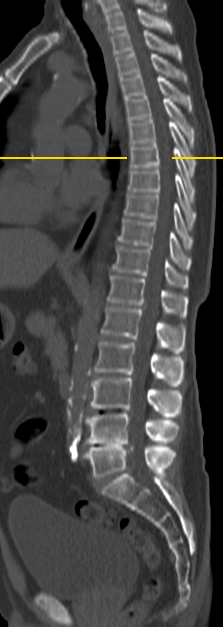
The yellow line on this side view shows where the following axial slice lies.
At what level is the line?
The line runs through the body of T7.
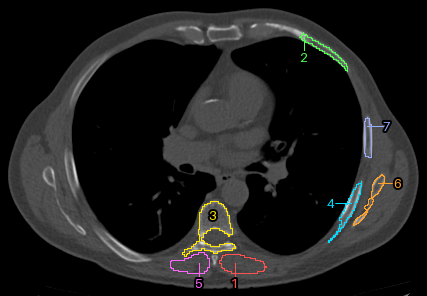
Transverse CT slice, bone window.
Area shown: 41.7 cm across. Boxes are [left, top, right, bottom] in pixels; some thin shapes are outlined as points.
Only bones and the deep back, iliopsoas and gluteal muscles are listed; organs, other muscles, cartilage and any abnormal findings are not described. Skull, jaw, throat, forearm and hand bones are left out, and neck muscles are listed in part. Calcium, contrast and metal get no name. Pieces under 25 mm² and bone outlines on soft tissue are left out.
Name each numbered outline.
1: left deep back muscles
2: left 5th rib
3: T7 vertebra
4: left 7th rib
5: right deep back muscles
6: left scapula
7: left 6th rib
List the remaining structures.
Part of T6: [211, 255, 217, 263]
Right 5th rib: outline 105,55 107,56 103,62 90,75 77,99 70,106 71,95 81,78 96,61 101,60
Right 6th rib: [65, 151, 78, 199]
Right 7th rib: outline 98,229 106,232 130,251 144,255 150,260 128,260 119,256 96,233
Sternum: [205, 25, 240, 41]
Right scapula: outline 46,167 51,167 54,171 56,194 60,207 73,222 83,228 84,234 80,233 61,211 54,189 42,176